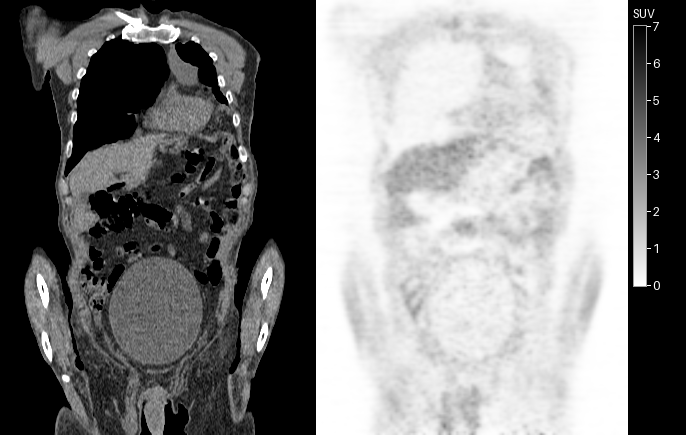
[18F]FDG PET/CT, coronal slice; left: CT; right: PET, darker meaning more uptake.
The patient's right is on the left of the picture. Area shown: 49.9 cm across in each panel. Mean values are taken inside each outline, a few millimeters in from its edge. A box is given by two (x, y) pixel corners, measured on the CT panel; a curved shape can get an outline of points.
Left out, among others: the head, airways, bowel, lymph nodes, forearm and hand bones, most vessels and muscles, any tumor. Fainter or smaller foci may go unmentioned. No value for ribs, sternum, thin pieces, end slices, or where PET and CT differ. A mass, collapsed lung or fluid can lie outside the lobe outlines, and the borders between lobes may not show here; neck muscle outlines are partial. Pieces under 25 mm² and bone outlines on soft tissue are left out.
The plane lies in the front part of the trunk.
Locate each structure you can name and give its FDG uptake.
| Structure | Location | Uptake |
|---|---|---|
| urinary bladder | (107, 259)-(202, 361) | peak SUV 1.6 in this picture |
| gallbladder | (78, 191)-(88, 203) | SUVmean about 1.7, below the liver |
| liver | (70, 133)-(166, 198) and (73, 204)-(97, 231) | SUVmean about 2.2 |
| right lower lobe | outline (74, 137) (91, 137) (101, 143) (88, 147) (65, 173) (65, 165) (72, 153) | SUVmean about 0.3, well below the liver |
| right middle lobe | (73, 92)-(153, 141) | SUVmean about 0.3, well below the liver |
| left upper lobe | outline (190, 41) (198, 45) (210, 58) (210, 65) (214, 67) (215, 71) (216, 85) (219, 93) (226, 97) (226, 104) (217, 100) (211, 86) (200, 80) (198, 76) (199, 67) (184, 61) (178, 55) (176, 45) (178, 43) (185, 45) | SUVmean about 0.4, well below the liver |
| right upper lobe | (80, 39)-(167, 96) | SUVmean about 0.3, well below the liver |
| stomach | (159, 135)-(187, 153) and (118, 174)-(146, 188) | SUVmean about 1.6, below the liver |
| myocardium | (183, 97)-(211, 126) | SUVmean about 1.0, below the liver |
| left ventricle | (192, 103)-(205, 119) | - |
| right ventricle | (147, 86)-(200, 130) | SUVmean about 1.2, below the liver |
| right clavicle | (117, 13)-(141, 27) | - |
| sternum | (136, 24)-(170, 42) | - |
| right ribs | (106, 36)-(114, 40) and (88, 49)-(95, 55) and (77, 69)-(84, 78) and (72, 90)-(78, 98) and (71, 112)-(76, 123) and (67, 141)-(71, 155) | - |
| left ribs | (192, 37)-(198, 42) and (209, 52)-(216, 61) and (218, 77)-(224, 85) and (227, 92)-(231, 102) and (233, 114)-(238, 125) and (239, 146)-(246, 160) | - |